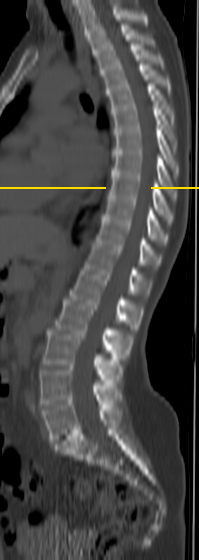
Sagittal CT along the spine; the yellow line, broken over the vertebra, marks the level of the next picture.
Level: T9.
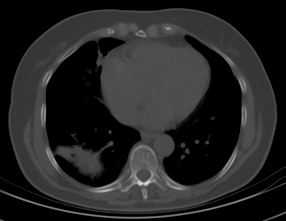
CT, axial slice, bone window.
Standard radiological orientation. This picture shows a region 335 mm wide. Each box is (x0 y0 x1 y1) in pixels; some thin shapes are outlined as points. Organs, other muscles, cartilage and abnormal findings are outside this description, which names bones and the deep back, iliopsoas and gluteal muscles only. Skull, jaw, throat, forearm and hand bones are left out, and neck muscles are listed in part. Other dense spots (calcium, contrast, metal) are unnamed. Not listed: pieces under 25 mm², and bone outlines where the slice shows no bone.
Part of T8 at (141 188 146 197). The T9 vertebra is at (120 145 166 191). The left 5th rib is at (216 50 234 67). The left 6th rib is at (239 78 245 93). Left 7th rib at (241 107 246 127). Left 8th rib: (215 150 236 180). Left 9th rib: (158 167 185 189). The right 5th rib is at (57 47 75 62). Right 6th rib at (42 72 50 87). Right 7th rib: (41 105 45 127). Right 8th rib: (46 148 60 173). Right 9th rib: outline 128,171 118,188 104,192 94,192 90,190 109,185 125,175. The sternum is at (136 30 146 36). Left deep back muscles: (149 187 181 199). Right deep back muscles: (111 188 140 201).